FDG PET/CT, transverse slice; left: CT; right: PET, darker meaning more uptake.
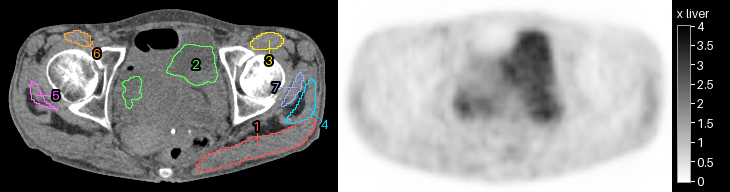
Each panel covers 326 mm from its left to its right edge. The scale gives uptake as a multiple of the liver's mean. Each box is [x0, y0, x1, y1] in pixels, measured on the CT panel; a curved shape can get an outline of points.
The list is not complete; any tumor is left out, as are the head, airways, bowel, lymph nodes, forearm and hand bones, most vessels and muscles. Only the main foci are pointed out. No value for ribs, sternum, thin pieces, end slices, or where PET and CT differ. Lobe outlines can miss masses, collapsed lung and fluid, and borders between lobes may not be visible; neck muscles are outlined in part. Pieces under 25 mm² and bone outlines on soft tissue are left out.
Pelvic level.
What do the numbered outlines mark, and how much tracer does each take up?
1: left gluteus maximus, about 0.8 x liver
2: bladder, up to 3.4 x liver
3: left iliopsoas muscle, about 0.5 x liver
4: left gluteus medius, about 1.0 x liver
5: right gluteus minimus
6: right iliopsoas muscle, about 0.7 x liver
7: left gluteus minimus
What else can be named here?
Left external iliac or femoral artery: [241, 32, 248, 40]
Right external iliac or femoral artery: [95, 32, 102, 41]
Left external iliac or femoral vein: [230, 35, 240, 43]
Right external iliac or femoral vein: [104, 36, 111, 43]
Right gluteus maximus: outline 25,120 56,132 101,141 124,153 137,164 137,169 119,171 44,148 27,134; about 0.9 x liver
Right gluteus medius: [18, 75, 38, 117]; about 0.8 x liver
Left pelvic bone around the acetabulum: [218, 46, 272, 125]; about 0.7 x liver
Right pelvic bone around the acetabulum: outline 102,47 126,49 107,92 109,128 70,109 74,101 101,88 102,70 97,63 91,62 88,55; about 0.8 x liver
Coccyx or lowest sacrum: [159, 167, 170, 177]
Left femur: [239, 54, 285, 101]; about 0.4 x liver
Right femur: [46, 49, 98, 103]; about 0.5 x liver
Increased uptake in or close to the bladder lies at [117, 93, 154, 116] and [160, 31, 222, 122]; brightest of these: up to 3.4 x liver.